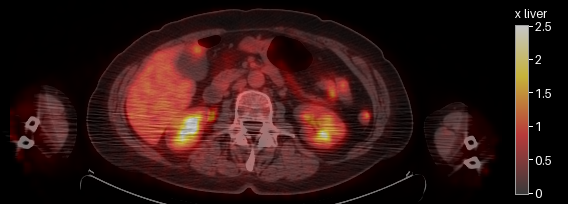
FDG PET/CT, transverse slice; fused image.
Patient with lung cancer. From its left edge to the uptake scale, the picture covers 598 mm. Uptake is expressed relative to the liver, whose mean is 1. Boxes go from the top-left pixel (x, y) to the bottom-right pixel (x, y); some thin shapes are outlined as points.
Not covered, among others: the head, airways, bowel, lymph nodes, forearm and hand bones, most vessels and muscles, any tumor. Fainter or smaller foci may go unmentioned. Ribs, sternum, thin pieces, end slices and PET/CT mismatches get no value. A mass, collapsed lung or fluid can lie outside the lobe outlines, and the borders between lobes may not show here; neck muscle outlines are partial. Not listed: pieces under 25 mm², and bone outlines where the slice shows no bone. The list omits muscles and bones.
Abdominal level.
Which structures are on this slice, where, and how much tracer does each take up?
The gallbladder is at (178, 43) to (206, 79), mean uptake 0.4 times the liver's. The left kidney is at (293, 104) to (345, 146), mean uptake 1.2 times the liver's. Right kidney, (165, 107) to (209, 150), mean uptake 1.5 times the liver's. Liver, (127, 46) to (195, 144), mean uptake on this slice 1.0 times the whole liver's mean. Pancreas at (215, 69) to (241, 82). Aorta, (247, 70) to (264, 87), mean uptake 0.7 times the liver's. Inferior vena cava: (233, 79) to (245, 88).
On PET there is increased uptake at (320, 131) to (327, 138), in or next to the left kidney (peak above 2.5 times the liver's mean, the top of the scale). On PET there is increased uptake at (180, 117) to (197, 140), in or next to the right kidney (peak above 2.5 times the liver's mean, the top of the scale).